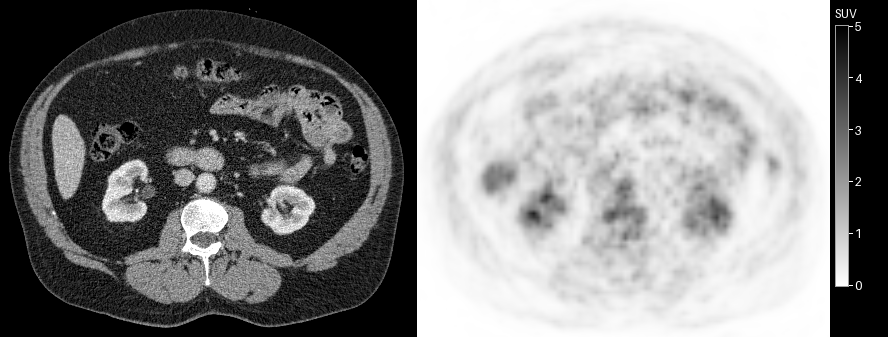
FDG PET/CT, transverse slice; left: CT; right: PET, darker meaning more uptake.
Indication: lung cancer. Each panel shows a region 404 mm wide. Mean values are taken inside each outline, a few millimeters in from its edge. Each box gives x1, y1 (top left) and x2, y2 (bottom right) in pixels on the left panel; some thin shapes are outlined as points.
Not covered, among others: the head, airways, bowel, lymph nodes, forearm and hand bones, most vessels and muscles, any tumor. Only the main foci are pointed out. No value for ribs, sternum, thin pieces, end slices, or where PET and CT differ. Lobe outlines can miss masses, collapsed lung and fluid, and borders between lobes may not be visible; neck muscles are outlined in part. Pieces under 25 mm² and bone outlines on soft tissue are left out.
The slice passes through the abdomen.
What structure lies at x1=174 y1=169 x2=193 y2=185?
Inferior vena cava, SUVmean 1.5.
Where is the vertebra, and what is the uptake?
At x1=180 y1=200 x2=227 y2=236 and outline 188,241 202,249 219,243 218,250 209,254 207,258 208,284 206,284 206,268 203,258 199,254 183,250; SUVmean 1.9.
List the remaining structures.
Right deep back muscles: x1=131 y1=258 x2=202 y2=299; SUVmean 0.7
Right kidney: x1=102 y1=160 x2=147 y2=220; SUVmean 1.6
Aorta: x1=196 y1=172 x2=216 y2=191; SUVmean 2.2
Left deep back muscles: x1=211 y1=251 x2=276 y2=299; SUVmean 0.7
Left kidney: x1=262 y1=186 x2=315 y2=233; SUVmean 2.3
Liver: x1=52 y1=115 x2=84 y2=197
Right psoas: x1=160 y1=212 x2=181 y2=248; SUVmean 1.1
Left psoas: x1=229 y1=209 x2=248 y2=240; SUVmean 0.9